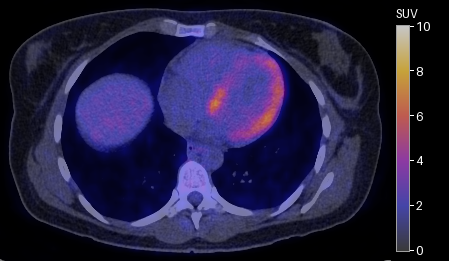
PET/CT with FDG, transverse slice; PET fused with CT.
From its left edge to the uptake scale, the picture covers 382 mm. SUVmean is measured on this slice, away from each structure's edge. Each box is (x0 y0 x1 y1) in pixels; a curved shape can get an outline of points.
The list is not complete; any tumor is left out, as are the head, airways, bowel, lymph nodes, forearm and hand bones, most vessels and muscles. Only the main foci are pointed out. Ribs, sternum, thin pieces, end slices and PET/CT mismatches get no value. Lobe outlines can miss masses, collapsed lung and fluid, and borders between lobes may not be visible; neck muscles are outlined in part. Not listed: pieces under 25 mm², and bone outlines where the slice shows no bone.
Level of the lung bases and upper abdomen.
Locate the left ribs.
At (256 37 281 56) and (310 82 324 105) and (322 117 329 136) and (314 146 324 172) and (271 186 301 216) and (211 187 249 214).
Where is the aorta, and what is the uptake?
At (202 146 224 170); SUVmean 1.7.
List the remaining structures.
Sternum: (175 24 204 36)
Right middle lobe: (71 32 192 93); SUVmean 0.6
Inferior vena cava: (167 119 192 135)
Right deep back muscles: (154 214 192 238); SUVmean 1.0
Left scapula: (302 173 333 212)
Myocardium: outline 253,54 264,54 278,65 283,76 283,99 264,132 247,141 233,141 227,134 252,128 270,108 276,95 273,69 264,61 245,65 218,94 210,115 205,110 205,97 211,86 234,63; SUVmean 4.2
Left ventricle: (211 62 275 133); SUVmean 2.5
Left deep back muscles: (200 211 244 238); SUVmean 0.9
Right atrium: (160 76 202 132); SUVmean 1.7
Vertebrae (parts of two levels): (168 162 215 215) and (191 213 201 227); SUVmean 2.4
Left atrium: (202 117 224 135)
Right ventricle: (177 42 252 99); SUVmean 2.0
Right ribs: (65 62 85 93) and (54 116 61 142) and (59 159 70 181) and outline 174,190 177,191 178,197 164,215 146,224 131,225 162,209 171,199 and (80 196 107 222)
Left lower lobe: (213 119 321 209); SUVmean 0.9
Liver: (76 74 150 144); SUVmean 2.4
Right lower lobe: (62 91 186 221); SUVmean 0.8
Left upper lobe: (271 53 319 128); SUVmean 0.6